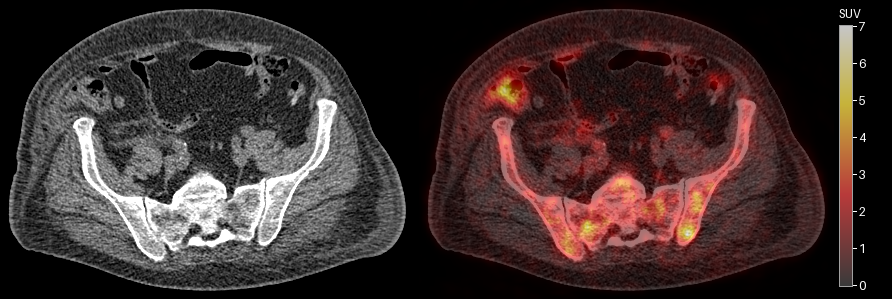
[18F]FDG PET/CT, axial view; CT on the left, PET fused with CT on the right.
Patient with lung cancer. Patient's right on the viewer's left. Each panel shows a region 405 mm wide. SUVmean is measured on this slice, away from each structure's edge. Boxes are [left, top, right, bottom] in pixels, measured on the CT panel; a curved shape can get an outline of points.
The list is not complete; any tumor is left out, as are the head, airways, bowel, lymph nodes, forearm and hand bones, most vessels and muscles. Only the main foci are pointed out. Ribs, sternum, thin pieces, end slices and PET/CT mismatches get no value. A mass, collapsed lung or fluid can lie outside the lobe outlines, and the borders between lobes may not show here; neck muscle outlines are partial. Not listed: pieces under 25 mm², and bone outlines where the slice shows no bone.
Pelvis.
Left iliac artery at [242, 126, 253, 134]. Right iliac artery: [172, 138, 185, 152]. Left iliac vein at [232, 149, 248, 166]. The right iliac vein is at [165, 155, 177, 174]. Left deep back muscles [218, 246, 248, 262]: SUVmean 0.7. Right deep back muscles, [175, 249, 207, 266], SUVmean 0.7. Left gluteus maximus, [274, 200, 344, 252], SUVmean 0.5. Right gluteus maximus outline 69,216 110,230 133,247 145,263 137,265 72,239 58,225 61,218: SUVmean 0.5. Left gluteus medius outline 342,124 350,129 358,152 353,182 348,188 328,195 291,217 288,209 294,196 334,157 337,132: SUVmean 0.6. The right gluteus medius is at outline 57,159 64,161 68,177 81,192 119,216 124,231 90,215 57,211 48,205 46,175, SUVmean 0.5. Left gluteus minimus at [314, 144, 333, 172]. The right gluteus minimus is at outline 72,141 79,153 80,171 100,197 88,194 75,182 69,165 69,144, SUVmean 0.7. Left iliopsoas [245, 112, 319, 174]: SUVmean 0.8. Right iliopsoas [94, 143, 161, 192]: SUVmean 0.7. Left ilium, outline 319,98 330,99 336,104 328,132 327,152 321,162 299,181 285,207 276,235 262,245 258,242 258,218 265,203 266,181 294,172 314,152 320,137, SUVmean 2.9. Right ilium, outline 83,116 93,119 91,143 100,177 121,195 141,196 145,219 156,230 165,250 162,259 152,259 138,248 117,207 86,178 74,128 75,121, SUVmean 2.5. The sacrum is at [145, 173, 264, 251], SUVmean 2.5.
There is also increased uptake at [81, 86, 90, 97] (peak SUV 5.9 in this picture), outside the named organs.